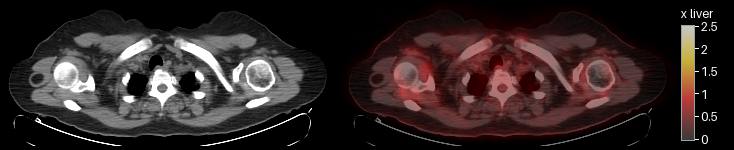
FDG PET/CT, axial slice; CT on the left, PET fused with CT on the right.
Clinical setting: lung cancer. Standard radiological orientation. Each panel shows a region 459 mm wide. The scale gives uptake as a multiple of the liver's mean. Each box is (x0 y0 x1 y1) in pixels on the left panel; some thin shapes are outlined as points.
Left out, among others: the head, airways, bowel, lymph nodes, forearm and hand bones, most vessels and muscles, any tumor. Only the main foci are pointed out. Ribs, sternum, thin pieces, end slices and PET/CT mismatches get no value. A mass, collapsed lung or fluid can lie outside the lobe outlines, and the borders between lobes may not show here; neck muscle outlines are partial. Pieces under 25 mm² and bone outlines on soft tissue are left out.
The slice passes through the thoracic inlet.
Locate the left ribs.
At (195 72 203 81) and (193 92 205 98).
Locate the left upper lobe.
At (180 74 197 92).
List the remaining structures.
Left humerus: (246 60 274 91); mean uptake 0.2 times the liver's
Left deep back muscles: (166 97 183 114); mean uptake 0.3 times the liver's
Right deep back muscles: (140 98 159 113); mean uptake 0.3 times the liver's
Right humerus: (54 62 78 90); mean uptake 0.3 times the liver's
Vertebra: (149 72 176 105)
Right scapula: (71 76 94 92) and (64 100 79 109)
Right ribs: (123 73 129 84) and (124 96 133 101)
Right clavicle: (121 41 147 59)
Left clavicle: outline 180,41 209,53 215,60 221,75 234,89 228,90 215,70 204,59 183,48
Right upper lobe: (127 74 146 97)
Left scapula: (247 97 268 107) and (232 64 242 86)